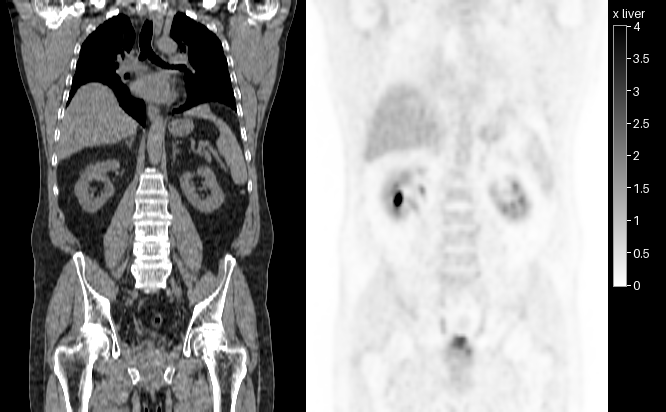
18F-FDG PET/CT, coronal reformat; left: CT; right: PET, darker meaning more uptake.
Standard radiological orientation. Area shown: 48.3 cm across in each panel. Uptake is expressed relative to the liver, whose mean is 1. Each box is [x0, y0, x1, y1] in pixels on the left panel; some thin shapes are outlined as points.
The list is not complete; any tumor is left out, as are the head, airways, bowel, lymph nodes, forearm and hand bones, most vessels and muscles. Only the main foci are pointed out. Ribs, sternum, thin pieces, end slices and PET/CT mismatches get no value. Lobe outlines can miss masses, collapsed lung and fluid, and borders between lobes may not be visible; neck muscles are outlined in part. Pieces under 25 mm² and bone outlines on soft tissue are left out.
The plane lies in the middle of the trunk.
Left adrenal gland at [171, 144, 179, 161]. The right adrenal gland is at [127, 137, 133, 149]. Left kidney [180, 165, 223, 211]: mean uptake 1.0 times the liver's. Right kidney [75, 159, 119, 214]: mean uptake 1.3 times the liver's. Liver [58, 84, 136, 158]: mean uptake on this slice 1.0 times the whole liver's mean. Left lower lobe, [172, 72, 235, 114], mean uptake 0.3 times the liver's. The right lower lobe is at outline 76,72 97,72 98,75 109,75 109,77 113,78 114,81 123,81 123,83 126,84 129,96 130,97 135,97 136,100 142,100 144,106 145,124 140,124 140,122 137,121 136,118 134,118 133,114 129,114 128,111 125,111 123,106 120,105 120,103 118,102 118,97 115,96 113,87 112,86 107,86 106,83 101,83 100,80 88,80 87,83 80,83 79,86 76,87 76,90 74,91 74,93 72,94 70,99 68,100 67,105 68,97 72,86 72,81 74,75 76,74, mean uptake 0.5 times the liver's. Right middle lobe at outline 94,66 102,66 103,69 115,69 115,74 120,80 114,80 109,74 98,74 97,71 77,71 77,69 93,69. The left upper lobe is at [170, 12, 227, 80], mean uptake 0.2 times the liver's. The right upper lobe is at [77, 16, 134, 68], mean uptake 0.2 times the liver's. Pancreas at [200, 150, 210, 161]. The spleen is at outline 194,106 209,106 212,114 216,115 217,119 221,119 223,124 227,125 231,133 236,137 246,169 244,183 235,183 230,171 230,165 227,164 224,156 217,149 217,140 220,136 217,125 210,118 200,118 199,114 185,114 188,109 193,109, mean uptake 0.5 times the liver's. Stomach, [168, 119, 193, 136], mean uptake 0.7 times the liver's. Left atrium, [135, 75, 170, 102], mean uptake 0.5 times the liver's. The aorta is at [147, 115, 163, 164] and [157, 37, 176, 52], mean uptake 0.7 times the liver's. The left iliac vein is at [169, 278, 180, 302]. The portal and splenic vein is at [198, 144, 207, 152]. The pulmonary artery is at [121, 62, 144, 71] and [170, 56, 186, 65], mean uptake 0.5 times the liver's. The left gluteus medius is at [233, 268, 254, 345], mean uptake 0.3 times the liver's. Right gluteus medius [45, 262, 74, 355]: mean uptake 0.3 times the liver's. Left gluteus minimus [222, 290, 237, 345]: mean uptake 0.3 times the liver's. Right gluteus minimus [61, 284, 84, 345]: mean uptake 0.3 times the liver's. Left iliopsoas outline 170,187 177,194 181,205 185,209 198,240 199,264 196,268 194,280 201,281 205,275 215,272 219,265 223,268 223,280 210,293 210,296 207,299 203,299 202,302 192,302 189,299 189,287 178,261 172,233 174,215 169,205: mean uptake 0.2 times the liver's. Right psoas [105, 184, 134, 267]: mean uptake 0.3 times the liver's. The right iliopsoas is at [86, 259, 114, 299], mean uptake 0.3 times the liver's. Left ilium and acetabulum outline 226,256 232,256 234,267 223,300 221,312 221,327 223,330 219,336 217,333 205,333 204,336 199,336 198,339 191,339 189,355 184,355 186,334 195,306 197,303 203,303 204,300 207,300 224,280: mean uptake 0.3 times the liver's. Left inferior pubic (ischiopubic) ramus: [164, 368, 174, 383]. Right ilium and acetabulum outline 75,253 81,253 87,283 109,303 109,317 112,321 119,350 117,358 113,358 111,342 107,342 102,336 97,336 96,333 83,333 85,303 76,265 73,261: mean uptake 0.5 times the liver's. Right inferior pubic (ischiopubic) ramus: [128, 368, 139, 383]. Left clavicle at [203, 0, 215, 8]. Right clavicle at [91, 0, 104, 8]. Left femur, [194, 331, 245, 411], mean uptake 0.1 times the liver's. Right femur [54, 331, 109, 411]: mean uptake 0.2 times the liver's. The left humerus is at [245, 0, 277, 21], mean uptake 0.1 times the liver's. The right humerus is at [34, 0, 63, 18], mean uptake 0.3 times the liver's. Left scapula at [228, 0, 237, 11] and [248, 19, 254, 24]. The right scapula is at [45, 3, 83, 30], mean uptake 0.4 times the liver's. Vertebrae (parts of 7 levels), [141, 0, 161, 2] and [148, 3, 155, 11] and [137, 175, 166, 193] and [133, 200, 170, 217] and [135, 222, 169, 239] and [133, 240, 169, 261] and [131, 265, 170, 286], mean uptake 0.5 times the liver's. Right ribs: [106, 9, 117, 18] and [87, 25, 94, 33] and [75, 44, 79, 52] and [71, 59, 75, 68] and [67, 75, 71, 83] and [63, 91, 68, 99] and [58, 109, 63, 118] and [55, 131, 58, 139] and [52, 153, 56, 164] and [53, 187, 57, 193]. Left ribs: [186, 9, 196, 18] and [208, 25, 215, 30] and [223, 41, 228, 49] and [227, 56, 232, 65] and [230, 75, 235, 80] and [234, 91, 240, 99] and [237, 106, 242, 114] and [241, 128, 245, 139] and [246, 153, 250, 161] and [248, 181, 251, 189].
Increased uptake in or close to the right kidney lies at [87, 190, 96, 211]; peak above 4 times the liver's mean, the top of the scale.
There is also increased uptake at [148, 337, 158, 349] (peak uptake 2.7 times the liver's mean).